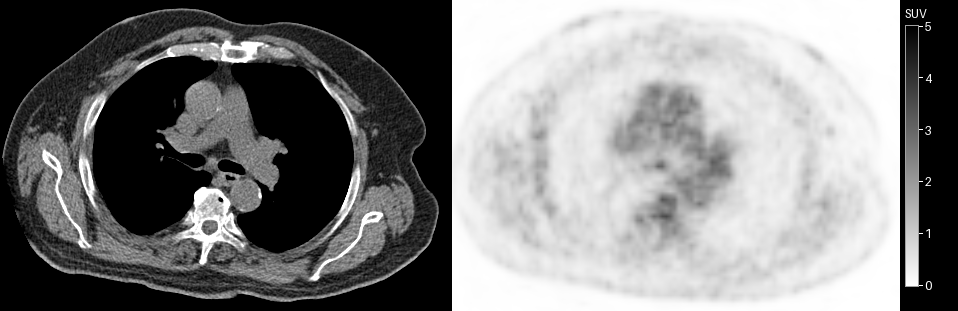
FDG PET/CT, transverse slice; left: CT; right: PET, darker meaning more uptake.
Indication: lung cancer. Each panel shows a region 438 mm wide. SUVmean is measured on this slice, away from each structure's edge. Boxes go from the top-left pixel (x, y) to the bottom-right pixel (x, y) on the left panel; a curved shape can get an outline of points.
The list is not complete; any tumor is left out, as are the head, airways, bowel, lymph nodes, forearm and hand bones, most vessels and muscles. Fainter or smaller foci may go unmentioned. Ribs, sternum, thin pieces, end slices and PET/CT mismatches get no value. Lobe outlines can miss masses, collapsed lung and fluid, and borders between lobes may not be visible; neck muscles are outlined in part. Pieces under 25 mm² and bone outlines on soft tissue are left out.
The slice passes through the chest.
Left lower lobe (238, 185) to (344, 250): SUVmean 0.5. Right lower lobe (101, 168) to (210, 234): SUVmean 0.6. The left upper lobe is at (232, 64) to (352, 195), SUVmean 0.5. The right upper lobe is at (94, 56) to (213, 190), SUVmean 0.5. Aorta, (186, 81) to (220, 118) and (231, 178) to (260, 212), SUVmean 2.1. Pulmonary artery, outline (234, 85) (245, 93) (248, 130) (276, 171) (273, 183) (263, 183) (252, 175) (237, 157) (228, 137) (221, 137) (203, 147) (178, 147) (175, 144) (178, 139) (197, 138) (221, 112) (226, 90), SUVmean 2.3. Left deep back muscles (211, 245) to (245, 267): SUVmean 0.8. Right deep back muscles, (161, 241) to (197, 263), SUVmean 1.1. Left scapula at outline (372, 211) (381, 213) (381, 217) (377, 221) (366, 223) (355, 244) (341, 256) (326, 263) (319, 271) (318, 277) (313, 279) (314, 274) (326, 260) (339, 255) (356, 239) (363, 217). Right scapula: outline (44, 150) (59, 162) (61, 176) (58, 191) (70, 217) (79, 227) (88, 245) (86, 246) (79, 243) (79, 232) (61, 205) (55, 190) (57, 173) (43, 159). The sternum is at (217, 39) to (256, 62). The vertebrae (parts of two levels) are at outline (203, 187) (223, 194) (228, 206) (222, 226) (242, 244) (240, 250) (222, 240) (193, 237) (174, 240) (178, 233) (194, 226) (195, 191) and (200, 241) to (213, 263), SUVmean 2.1. Right ribs: (137, 48) to (173, 69) and (84, 96) to (103, 137) and (80, 159) to (94, 206) and (184, 213) to (191, 224). Left ribs at (320, 78) to (356, 133) and outline (355, 171) (359, 171) (359, 180) (353, 203) (344, 218) (328, 235) (340, 218) (338, 215) (341, 205) (345, 201) and (227, 214) to (241, 236).